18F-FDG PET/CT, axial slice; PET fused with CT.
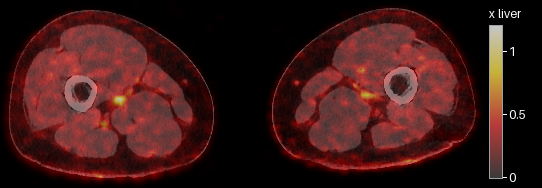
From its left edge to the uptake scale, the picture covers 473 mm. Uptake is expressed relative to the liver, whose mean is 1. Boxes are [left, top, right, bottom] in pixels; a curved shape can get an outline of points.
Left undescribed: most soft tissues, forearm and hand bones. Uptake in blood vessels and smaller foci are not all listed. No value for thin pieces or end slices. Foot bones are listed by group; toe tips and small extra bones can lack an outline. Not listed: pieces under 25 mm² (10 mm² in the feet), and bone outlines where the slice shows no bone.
The slice passes through the thighs.
| Structure | Location | Uptake |
|---|---|---|
| left femur | [383, 65, 417, 104] | mean uptake 0.1 times the liver's |
| right femur | [63, 74, 96, 110] | mean uptake 0.1 times the liver's |